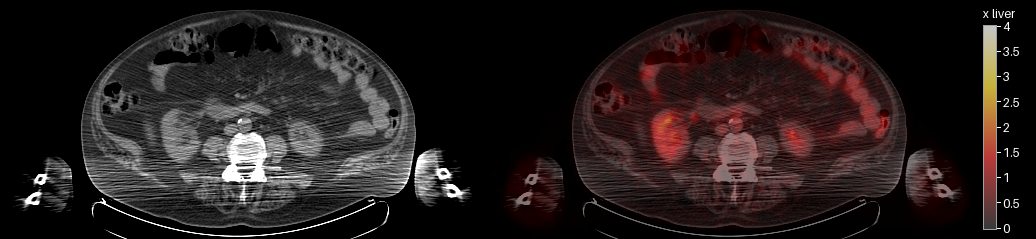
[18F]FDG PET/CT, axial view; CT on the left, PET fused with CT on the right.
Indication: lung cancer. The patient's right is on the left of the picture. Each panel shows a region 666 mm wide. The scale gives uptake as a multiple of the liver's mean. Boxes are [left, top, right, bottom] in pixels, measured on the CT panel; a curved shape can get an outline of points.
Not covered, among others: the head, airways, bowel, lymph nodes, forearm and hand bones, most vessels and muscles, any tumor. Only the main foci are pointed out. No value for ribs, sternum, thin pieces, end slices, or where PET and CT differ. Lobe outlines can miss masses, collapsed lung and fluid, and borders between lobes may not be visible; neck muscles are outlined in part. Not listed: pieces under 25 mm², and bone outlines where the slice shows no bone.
Abdominal level.
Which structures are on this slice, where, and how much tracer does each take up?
Left kidney, [289, 121, 322, 155], about 0.9 x liver. Right kidney [161, 109, 199, 162]: about 1.3 x liver. Aorta at [238, 118, 251, 130]. IVC: [224, 123, 236, 134]. The left paraspinal muscles are at [248, 176, 291, 212], about 0.3 x liver. The right paraspinal muscles are at [196, 178, 237, 211], about 0.2 x liver. The left psoas muscle is at [267, 135, 285, 162], about 0.3 x liver. Right psoas muscle, [202, 137, 225, 160], about 0.3 x liver. Vertebrae (parts of two levels): [222, 134, 266, 181] and [271, 167, 279, 169] and [228, 172, 241, 181] and [248, 173, 260, 180] and [241, 192, 245, 198].